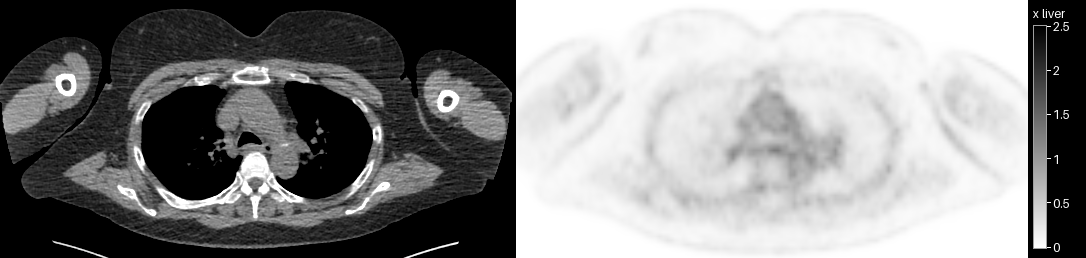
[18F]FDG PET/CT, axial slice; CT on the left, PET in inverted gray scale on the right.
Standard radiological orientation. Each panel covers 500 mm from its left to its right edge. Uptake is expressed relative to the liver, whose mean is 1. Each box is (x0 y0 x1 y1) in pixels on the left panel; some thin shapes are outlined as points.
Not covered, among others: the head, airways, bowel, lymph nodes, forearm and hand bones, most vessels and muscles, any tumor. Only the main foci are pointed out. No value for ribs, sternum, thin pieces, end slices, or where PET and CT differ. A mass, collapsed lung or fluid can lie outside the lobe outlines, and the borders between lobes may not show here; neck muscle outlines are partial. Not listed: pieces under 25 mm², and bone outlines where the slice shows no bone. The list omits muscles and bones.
Thoracic level.
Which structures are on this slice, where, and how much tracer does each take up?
Outlined structures:
Left lower lobe: (276 173 341 198); mean uptake 0.3 times the liver's
Right lower lobe: (187 182 229 198)
Left upper lobe: (287 82 370 189); mean uptake 0.3 times the liver's
Right upper lobe: (143 87 241 198); mean uptake 0.3 times the liver's
Aorta: (241 93 298 176); mean uptake 0.9 times the liver's
Pulmonary artery: (293 139 300 148)